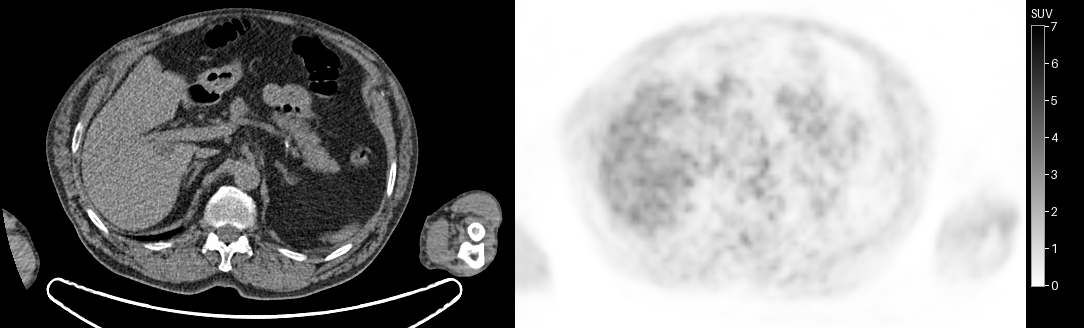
PET/CT with FDG, axial slice; left: CT; right: PET, darker meaning more uptake.
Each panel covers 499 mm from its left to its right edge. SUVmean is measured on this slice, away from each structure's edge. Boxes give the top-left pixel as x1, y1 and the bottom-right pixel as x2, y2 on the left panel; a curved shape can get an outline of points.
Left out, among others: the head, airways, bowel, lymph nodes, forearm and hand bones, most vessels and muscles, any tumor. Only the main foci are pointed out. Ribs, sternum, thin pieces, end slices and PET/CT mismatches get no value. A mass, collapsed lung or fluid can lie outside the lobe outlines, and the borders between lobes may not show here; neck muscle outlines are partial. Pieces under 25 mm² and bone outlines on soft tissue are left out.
The slice passes through the abdomen.
[{"structure": "left adrenal gland", "location": "x1=275 y1=160 x2=294 y2=184"}, {"structure": "right adrenal gland", "location": "x1=184 y1=160 x2=205 y2=185"}, {"structure": "liver", "location": "x1=81 y1=56 x2=196 y2=230", "uptake": "SUVmean about 1.9"}, {"structure": "right lower lobe", "location": "x1=152 y1=231 x2=176 y2=239"}, {"structure": "pancreas", "location": "outline 274,114 307,123 319,137 319,145 334,159 339,169 323,172 306,165 297,140 283,132 272,118 and x1=229 y1=97 x2=248 y2=118", "uptake": "SUVmean about 1.4, below the liver"}, {"structure": "spleen", "location": "x1=329 y1=226 x2=356 y2=241"}, {"structure": "stomach", "location": "x1=189 y1=60 x2=240 y2=102", "uptake": "SUVmean about 1.5, below the liver"}, {"structure": "aorta", "location": "x1=234 y1=160 x2=259 y2=189", "uptake": "SUVmean about 1.7, similar to the liver"}, {"structure": "inferior vena cava", "location": "x1=195 y1=148 x2=216 y2=158"}, {"structure": "portal and splenic vein", "location": "outline 241,117 273,126 290,139 299,156 292,155 279,136 253,124 240,124 230,135 219,138 162,142 151,138 152,134 164,131 220,125", "uptake": "SUVmean about 1.2, below the liver"}, {"structure": "left deep back muscles", "location": "x1=234 y1=250 x2=308 y2=287", "uptake": "SUVmean about 0.9"}, {"structure": "right deep back muscles", "location": "x1=140 y1=246 x2=216 y2=278", "uptake": "SUVmean about 0.8"}, {"structure": "vertebrae (parts of two levels)", "location": "x1=209 y1=186 x2=253 y2=207 and x1=203 y1=233 x2=216 y2=252 and x1=238 y1=236 x2=251 y2=255 and x1=211 y1=242 x2=243 y2=270"}, {"structure": "right ribs", "location": "x1=72 y1=123 x2=80 y2=150 and x1=87 y1=210 x2=106 y2=230 and x1=144 y1=243 x2=170 y2=249"}, {"structure": "left ribs", "location": "x1=388 y1=162 x2=394 y2=193 and x1=326 y1=243 x2=351 y2=259 and x1=280 y1=250 x2=305 y2=259"}]